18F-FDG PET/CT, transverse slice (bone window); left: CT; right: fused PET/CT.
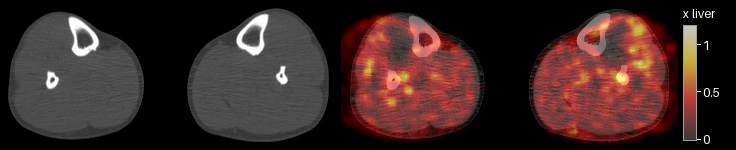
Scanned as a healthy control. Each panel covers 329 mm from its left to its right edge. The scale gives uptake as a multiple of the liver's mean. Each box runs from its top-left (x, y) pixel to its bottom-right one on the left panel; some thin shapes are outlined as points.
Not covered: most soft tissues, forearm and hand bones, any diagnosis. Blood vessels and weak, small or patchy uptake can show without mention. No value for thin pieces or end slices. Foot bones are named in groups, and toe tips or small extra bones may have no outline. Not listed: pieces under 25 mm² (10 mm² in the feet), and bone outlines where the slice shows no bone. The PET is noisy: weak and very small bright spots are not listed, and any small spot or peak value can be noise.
Lower legs.
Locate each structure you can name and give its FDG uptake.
| Structure | Location | Uptake |
|---|---|---|
| left fibula | (276, 65) to (287, 85) | - |
| right fibula | (45, 70) to (58, 89) | - |
| left tibia | (236, 13) to (268, 56) | about 0.3 x liver |
| right tibia | (68, 16) to (98, 57) | about 0.3 x liver |